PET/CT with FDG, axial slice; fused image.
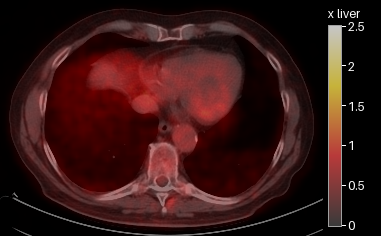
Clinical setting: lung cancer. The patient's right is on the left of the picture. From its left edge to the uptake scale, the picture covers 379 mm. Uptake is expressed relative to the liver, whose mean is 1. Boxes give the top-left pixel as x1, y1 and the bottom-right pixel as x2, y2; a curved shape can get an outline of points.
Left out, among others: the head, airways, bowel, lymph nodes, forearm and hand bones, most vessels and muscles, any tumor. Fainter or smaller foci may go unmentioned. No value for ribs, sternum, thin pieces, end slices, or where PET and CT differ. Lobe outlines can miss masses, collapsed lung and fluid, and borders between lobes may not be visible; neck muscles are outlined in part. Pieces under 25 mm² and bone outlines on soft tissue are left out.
Level of the lung bases and upper abdomen.
On this slice:
Liver: x1=98 y1=65 x2=119 y2=85
Lower lobe of the left lung: x1=184 y1=99 x2=283 y2=196; about 0.2 x liver
Lower lobe of the right lung: x1=45 y1=68 x2=158 y2=190; about 0.4 x liver
Middle lobe of the right lung: outline 101,34 115,34 142,43 123,43 109,48 89,61 85,67 59,67 89,39; about 0.2 x liver
Upper lobe of the left lung: x1=238 y1=38 x2=281 y2=101; about 0.1 x liver
Heart muscle: outline 223,56 233,57 241,65 243,75 238,95 224,115 212,121 200,121 193,114 213,112 228,100 237,82 237,66 231,61 223,62 200,87 185,98 183,104 179,93
Right atrium: x1=140 y1=69 x2=174 y2=104; about 0.7 x liver
Left ventricle: x1=184 y1=62 x2=237 y2=114; about 0.6 x liver
Right ventricle: x1=160 y1=52 x2=222 y2=94; about 0.5 x liver
Aorta: x1=173 y1=124 x2=196 y2=151; about 0.6 x liver
IVC: x1=132 y1=95 x2=158 y2=112
Left paraspinal muscles: x1=167 y1=195 x2=206 y2=214; about 0.4 x liver
Right paraspinal muscles: x1=121 y1=194 x2=158 y2=211; about 0.3 x liver
Sternum: x1=157 y1=28 x2=184 y2=40
Vertebrae (parts of two levels): x1=138 y1=143 x2=185 y2=193 and x1=157 y1=193 x2=167 y2=204; about 0.6 x liver
Right ribs: x1=52 y1=48 x2=67 y2=67 and x1=40 y1=91 x2=46 y2=115 and x1=44 y1=144 x2=60 y2=175 and outline 134,182 138,183 132,192 115,198 99,199 102,195 114,192
Left ribs: x1=268 y1=54 x2=280 y2=71 and x1=281 y1=92 x2=288 y2=112 and x1=272 y1=141 x2=282 y2=166 and outline 180,178 203,193 217,198 235,198 236,201 231,203 206,201 190,194